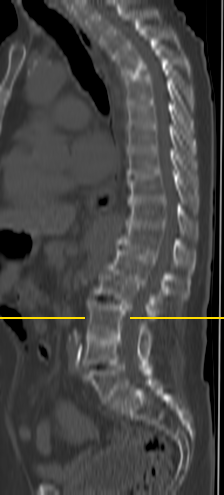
Sagittal CT along the spine; the yellow line, broken over the vertebra, marks the level of the next picture.
The slice is at L3.
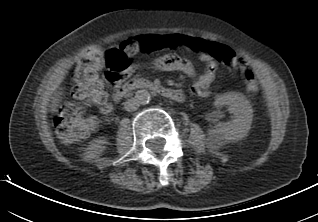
CT, axial slice, soft-tissue window.
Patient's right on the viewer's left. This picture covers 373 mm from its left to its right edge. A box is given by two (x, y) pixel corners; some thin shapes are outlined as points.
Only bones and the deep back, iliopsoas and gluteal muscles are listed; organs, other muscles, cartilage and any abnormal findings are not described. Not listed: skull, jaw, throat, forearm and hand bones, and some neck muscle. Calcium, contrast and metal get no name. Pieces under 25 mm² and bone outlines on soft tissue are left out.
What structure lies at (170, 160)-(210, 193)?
Left paraspinal muscles.
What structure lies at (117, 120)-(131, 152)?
Right psoas muscle.
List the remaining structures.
Part of L2: outline (169, 152) (173, 153) (176, 158) (165, 168) (167, 183) (161, 184) (160, 168) (146, 162) (145, 158) (150, 155) (161, 162)
L3: (114, 108)-(182, 164)
Left psoas muscle: (188, 124)-(203, 150)
Right paraspinal muscles: (112, 166)-(157, 192)